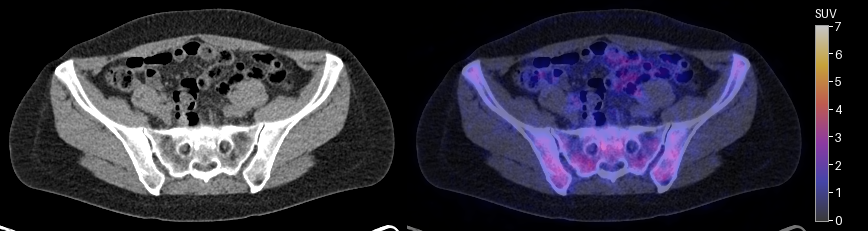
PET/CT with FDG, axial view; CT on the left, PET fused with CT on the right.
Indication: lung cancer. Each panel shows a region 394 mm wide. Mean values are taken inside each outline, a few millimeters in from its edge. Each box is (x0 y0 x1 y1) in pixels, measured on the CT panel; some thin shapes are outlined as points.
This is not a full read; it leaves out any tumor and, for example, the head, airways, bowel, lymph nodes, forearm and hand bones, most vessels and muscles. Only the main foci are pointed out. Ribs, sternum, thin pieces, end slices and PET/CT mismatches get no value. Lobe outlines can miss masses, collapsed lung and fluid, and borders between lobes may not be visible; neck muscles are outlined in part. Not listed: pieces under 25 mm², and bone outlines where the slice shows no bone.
Pelvis.
Left iliac artery at (231 92 236 99). The right iliac artery is at (160 96 167 104). Left iliac vein at (227 103 246 116). Right iliac vein: (157 105 170 118). Left deep back muscles, (211 177 241 193), SUVmean 0.5. Right deep back muscles (168 177 202 195): SUVmean 0.5. The left gluteus maximus is at (271 156 313 184), SUVmean 0.3. The right gluteus maximus is at (77 156 139 190), SUVmean 0.4. Left gluteus medius, outline 344,82 347,86 346,115 335,135 289,161 277,162 280,148 291,131 326,106 340,83, SUVmean 0.5. Right gluteus medius outline 56,92 61,92 80,116 90,120 124,148 130,167 122,167 83,150 59,135 51,104: SUVmean 0.5. Right gluteus minimus: (68 96 87 115). The left iliopsoas is at (236 68 321 119), SUVmean 0.6. Right iliopsoas (83 82 162 125): SUVmean 0.6. The left ilium is at outline 327,52 343,63 335,84 323,101 287,131 273,157 269,178 259,190 251,192 243,171 259,148 260,125 287,119 314,98 324,75, SUVmean 1.9. Right ilium outline 70,59 82,90 97,109 120,125 146,129 144,136 149,143 150,158 164,177 158,195 151,193 140,181 122,140 104,122 85,110 68,85 56,75 57,66: SUVmean 1.9. Sacrum, (147 125 259 181), SUVmean 1.9.